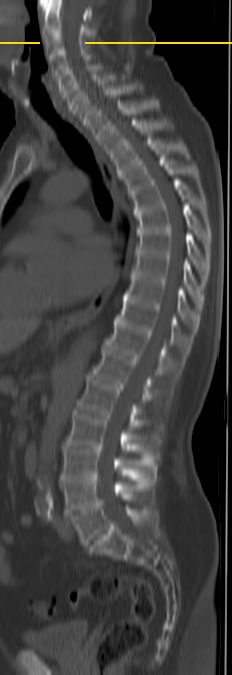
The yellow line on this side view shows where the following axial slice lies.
The line crosses the C3 vertebral body.
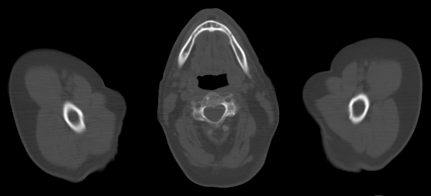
Transverse CT slice, bone window.
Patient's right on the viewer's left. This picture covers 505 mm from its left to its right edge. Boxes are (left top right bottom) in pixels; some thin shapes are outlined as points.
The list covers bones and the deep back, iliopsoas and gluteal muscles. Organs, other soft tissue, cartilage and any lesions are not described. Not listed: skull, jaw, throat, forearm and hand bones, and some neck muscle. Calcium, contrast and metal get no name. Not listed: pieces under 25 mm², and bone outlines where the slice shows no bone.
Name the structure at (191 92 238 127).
C3 vertebra.
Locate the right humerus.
At (63 102 85 134).
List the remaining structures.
Left humerus: (348 93 368 124)